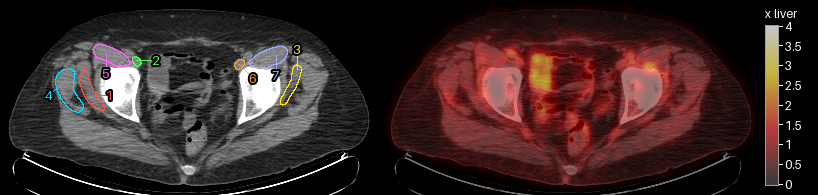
18F-FDG PET/CT, axial slice; left: CT; right: fused PET/CT.
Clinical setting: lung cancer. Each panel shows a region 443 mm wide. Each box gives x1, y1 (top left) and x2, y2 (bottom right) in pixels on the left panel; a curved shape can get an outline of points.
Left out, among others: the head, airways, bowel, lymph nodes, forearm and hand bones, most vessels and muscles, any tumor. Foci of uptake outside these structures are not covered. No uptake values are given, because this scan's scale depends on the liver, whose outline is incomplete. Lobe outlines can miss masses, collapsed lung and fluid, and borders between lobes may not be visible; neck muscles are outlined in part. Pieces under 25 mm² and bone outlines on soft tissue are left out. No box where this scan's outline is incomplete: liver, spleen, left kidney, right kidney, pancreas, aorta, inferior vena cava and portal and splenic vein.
The slice passes through the pelvis.
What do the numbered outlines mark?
1: right gluteus minimus
2: right external iliac or femoral vein
3: left gluteus minimus
4: right gluteus medius
5: right iliopsoas
6: left external iliac or femoral vein
7: left iliopsoas
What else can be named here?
Left external iliac or femoral artery: x1=243 y1=51 x2=252 y2=59
Right external iliac or femoral artery: x1=124 y1=49 x2=133 y2=57
Left gluteus maximus: outline 310,110 315,117 305,130 230,162 216,166 209,164 209,159 230,143 271,123
Right gluteus maximus: x1=62 y1=113 x2=167 y2=165
Left gluteus medius: x1=288 y1=68 x2=322 y2=113
Left ilium and acetabulum: x1=238 y1=67 x2=279 y2=123
Right ilium and acetabulum: x1=104 y1=67 x2=139 y2=121
Coccyx or lowest sacrum: x1=182 y1=165 x2=194 y2=173
Left femur: x1=255 y1=80 x2=274 y2=98
Right femur: x1=100 y1=76 x2=123 y2=98